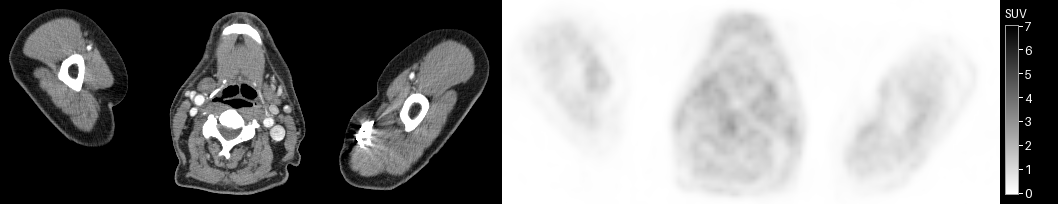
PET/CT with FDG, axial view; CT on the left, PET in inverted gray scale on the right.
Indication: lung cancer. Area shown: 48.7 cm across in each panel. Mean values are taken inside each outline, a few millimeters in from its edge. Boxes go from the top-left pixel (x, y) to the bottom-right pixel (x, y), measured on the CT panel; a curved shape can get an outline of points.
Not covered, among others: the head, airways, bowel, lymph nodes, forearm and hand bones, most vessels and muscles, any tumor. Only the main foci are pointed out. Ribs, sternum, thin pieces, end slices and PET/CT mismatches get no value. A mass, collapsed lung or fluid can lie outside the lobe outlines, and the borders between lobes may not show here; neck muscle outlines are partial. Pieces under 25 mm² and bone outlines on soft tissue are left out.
Level of the middle cervical spine.
Left humerus (400, 93) to (428, 131): mean SUV 1.2. Right humerus, (59, 54) to (84, 91), mean SUV 0.5. Cervical vertebrae (parts of two levels), outline (228, 109) (242, 117) (244, 126) (250, 126) (252, 120) (256, 120) (257, 127) (251, 138) (232, 145) (228, 149) (230, 156) (226, 158) (221, 153) (223, 145) (220, 140) (203, 133) (216, 120) (214, 125) (224, 140) (236, 139) (243, 126) (232, 127) (220, 122) (221, 114) and (203, 116) to (214, 132), mean SUV 2.0.